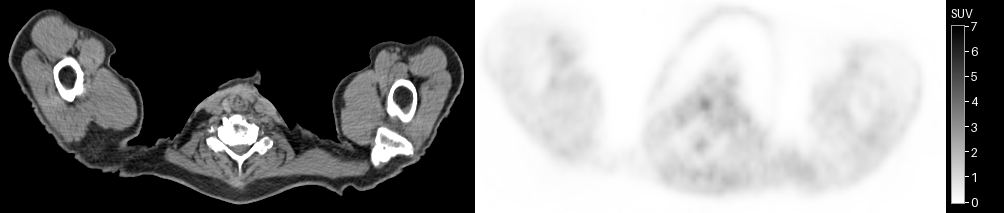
18F-FDG PET/CT, axial view; left: CT; right: PET, darker meaning more uptake.
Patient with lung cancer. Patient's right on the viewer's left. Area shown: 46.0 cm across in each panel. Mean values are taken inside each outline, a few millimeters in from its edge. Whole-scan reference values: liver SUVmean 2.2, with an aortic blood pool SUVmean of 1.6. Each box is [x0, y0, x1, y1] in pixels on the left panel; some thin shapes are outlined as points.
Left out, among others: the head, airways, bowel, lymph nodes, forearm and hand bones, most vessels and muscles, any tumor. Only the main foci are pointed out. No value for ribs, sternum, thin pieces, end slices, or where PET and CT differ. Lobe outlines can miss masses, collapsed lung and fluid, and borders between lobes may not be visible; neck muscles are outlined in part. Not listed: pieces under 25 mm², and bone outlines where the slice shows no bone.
Level of the middle cervical spine.
| Structure | Location | Uptake |
|---|---|---|
| left deep back muscles (part) | [246, 156, 271, 177] | SUVmean 1.1 |
| right deep back muscles (part) | [203, 156, 228, 175] | SUVmean 1.0 |
| left clavicle | [371, 145, 381, 165] | - |
| left humerus | [387, 79, 416, 123] | SUVmean 0.6 |
| right humerus | [54, 58, 84, 101] | SUVmean 0.6 |
| left scapula | [376, 127, 413, 161] | SUVmean 1.1 |
| cervical vertebrae (parts of two levels) | [218, 115, 254, 143] and [209, 127, 214, 132] and [244, 127, 257, 143] and outline 264,136 270,138 270,148 262,154 259,151 251,152 240,164 225,149 218,148 212,140 212,138 217,139 235,155 242,156 and [208, 138, 219, 151] | SUVmean 1.1 |